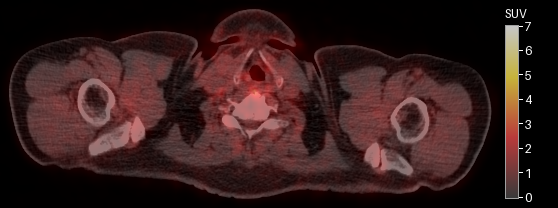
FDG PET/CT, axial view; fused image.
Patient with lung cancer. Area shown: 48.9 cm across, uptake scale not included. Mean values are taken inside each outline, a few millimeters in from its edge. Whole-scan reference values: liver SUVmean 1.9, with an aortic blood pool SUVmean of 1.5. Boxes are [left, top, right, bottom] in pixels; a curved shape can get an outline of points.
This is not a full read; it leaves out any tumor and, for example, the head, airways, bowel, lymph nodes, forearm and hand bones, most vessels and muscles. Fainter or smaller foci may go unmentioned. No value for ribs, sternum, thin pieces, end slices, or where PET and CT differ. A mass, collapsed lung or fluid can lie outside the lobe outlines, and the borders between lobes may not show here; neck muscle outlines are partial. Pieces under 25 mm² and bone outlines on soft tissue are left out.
Lower neck.
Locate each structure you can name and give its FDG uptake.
Outlined structures:
- Left deep back muscles (part): [256, 134, 284, 161]; SUVmean about 0.9
- Right deep back muscles (part): [213, 131, 241, 156]; SUVmean about 0.8
- Left clavicle: [365, 143, 380, 166]; SUVmean about 1.1
- Right clavicle: [128, 118, 144, 141]; SUVmean about 1.4
- Left humerus: [390, 97, 428, 143]; SUVmean about 0.6
- Right humerus: [78, 78, 115, 126]; SUVmean about 0.7
- Left scapula: [380, 149, 411, 175]; SUVmean about 0.6
- Right scapula: [90, 122, 128, 154]; SUVmean about 0.8
- Cervical vertebrae (parts of two levels): [219, 93, 276, 118] and [223, 117, 239, 127] and [248, 119, 287, 135]; SUVmean about 1.4